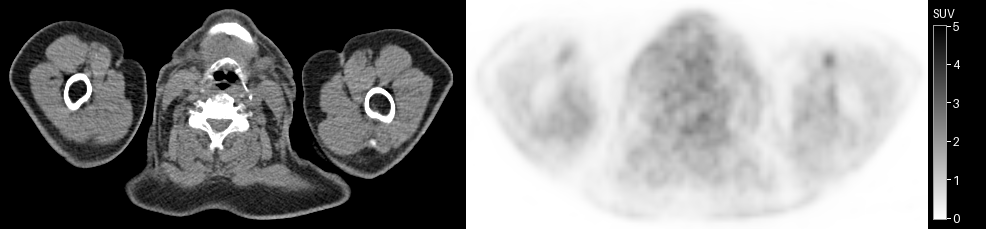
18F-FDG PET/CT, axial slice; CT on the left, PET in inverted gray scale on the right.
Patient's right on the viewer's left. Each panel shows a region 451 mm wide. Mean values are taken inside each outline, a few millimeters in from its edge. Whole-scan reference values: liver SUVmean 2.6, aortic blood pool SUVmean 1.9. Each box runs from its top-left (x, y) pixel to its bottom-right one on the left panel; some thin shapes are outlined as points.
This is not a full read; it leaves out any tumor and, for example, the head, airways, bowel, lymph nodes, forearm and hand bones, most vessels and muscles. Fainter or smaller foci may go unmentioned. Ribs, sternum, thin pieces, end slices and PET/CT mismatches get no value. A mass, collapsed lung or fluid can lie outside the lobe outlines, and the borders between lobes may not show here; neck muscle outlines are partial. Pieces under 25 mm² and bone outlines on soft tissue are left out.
Level of the middle cervical spine.
Left humerus, (365, 87) to (394, 123), SUVmean about 0.6. Right humerus, (64, 73) to (91, 110), SUVmean about 0.5. Cervical vertebra, (189, 95) to (251, 149), SUVmean about 1.6.